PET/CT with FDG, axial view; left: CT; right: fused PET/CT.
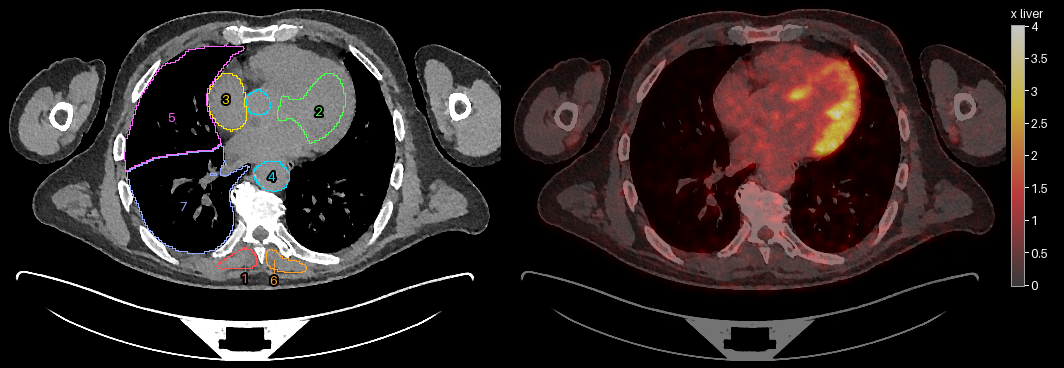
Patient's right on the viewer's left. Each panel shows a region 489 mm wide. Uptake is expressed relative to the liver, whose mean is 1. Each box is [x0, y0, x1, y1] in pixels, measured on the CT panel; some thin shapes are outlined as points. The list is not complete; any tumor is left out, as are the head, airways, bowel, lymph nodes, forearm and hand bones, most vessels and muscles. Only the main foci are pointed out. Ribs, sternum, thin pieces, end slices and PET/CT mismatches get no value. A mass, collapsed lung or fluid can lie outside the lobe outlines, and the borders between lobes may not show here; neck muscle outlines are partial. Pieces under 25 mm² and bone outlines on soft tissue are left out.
The slice passes through the chest.
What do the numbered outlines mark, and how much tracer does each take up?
1: right deep back muscles, mean uptake 0.3 times the liver's
2: left ventricle, mean uptake 1.5 times the liver's
3: right atrium, mean uptake 0.8 times the liver's
4: aorta, mean uptake 0.8 times the liver's
5: right middle lobe, mean uptake 0.1 times the liver's
6: left deep back muscles, mean uptake 0.3 times the liver's
7: right lower lobe, mean uptake 0.2 times the liver's
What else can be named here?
Left lower lobe: [287, 160, 390, 253]; mean uptake 0.2 times the liver's
Left upper lobe: [319, 55, 395, 174]; mean uptake 0.2 times the liver's
Right upper lobe: [168, 51, 184, 62]
Myocardium: outline 321,63 337,63 348,70 356,87 356,109 342,137 331,148 315,151 309,144 325,138 343,115 346,93 341,79 333,72 324,72 299,98 284,95 283,89 301,73; mean uptake 2.2 times the liver's
Left atrium: [230, 119, 308, 158]; mean uptake 0.8 times the liver's
Right ventricle: [246, 46, 323, 89]; mean uptake 0.8 times the liver's
Left humerus: [450, 92, 472, 119]; mean uptake 0.2 times the liver's
Right humerus: [49, 102, 72, 130]; mean uptake 0.2 times the liver's
Sternum: [239, 25, 277, 42]
Vertebrae (parts of two levels): [232, 183, 291, 257] and [255, 247, 263, 262]
Right ribs: outline 160,59 159,66 155,69 149,82 133,102 132,95 136,84 140,82 140,79 149,71 150,67 and [113, 133, 123, 160] and [118, 181, 131, 211] and outline 239,223 243,224 244,233 233,244 230,253 210,259 208,255 230,239 and outline 140,226 145,227 162,244 166,254 177,262 170,262 153,251 141,237
Left ribs: [349, 46, 380, 78] and [394, 110, 403, 140] and [390, 163, 402, 188] and outline 389,201 393,206 388,219 373,242 369,243 374,237 375,221 and outline 279,224 283,224 287,233 310,252 336,256 339,262 318,263 296,256 287,241 277,233